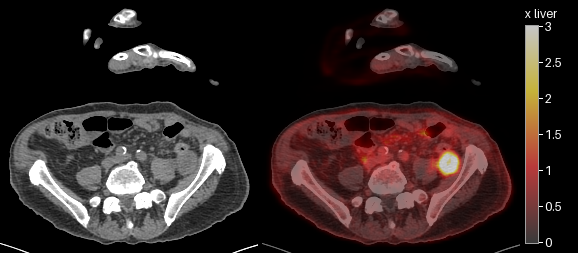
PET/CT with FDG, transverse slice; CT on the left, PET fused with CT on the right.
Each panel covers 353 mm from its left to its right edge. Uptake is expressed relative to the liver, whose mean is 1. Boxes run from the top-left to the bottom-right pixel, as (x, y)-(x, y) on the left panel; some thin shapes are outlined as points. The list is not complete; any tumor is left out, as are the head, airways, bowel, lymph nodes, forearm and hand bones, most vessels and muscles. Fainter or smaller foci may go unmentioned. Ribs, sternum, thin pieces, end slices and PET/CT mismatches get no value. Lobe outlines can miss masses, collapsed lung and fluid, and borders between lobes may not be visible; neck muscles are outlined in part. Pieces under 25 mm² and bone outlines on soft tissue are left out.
Pelvic level.
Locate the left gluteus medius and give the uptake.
Outline (215, 173) (218, 181) (211, 194) (202, 202) (198, 202) (180, 214) (183, 205) (203, 184) (206, 186) (208, 179); mean uptake 0.3 times the liver's.
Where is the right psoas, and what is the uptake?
At (78, 167)-(100, 187); mean uptake 0.3 times the liver's.
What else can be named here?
Left iliacus: outline (198, 165) (199, 169) (194, 179) (181, 190) (173, 191) (172, 189) (183, 178) (193, 172); mean uptake 0.5 times the liver's
Left deep back muscles: (136, 213)-(163, 237); mean uptake 0.3 times the liver's
Left common iliac artery: (136, 150)-(146, 161)
Right ilium: outline (37, 160) (44, 162) (50, 178) (60, 189) (86, 209) (88, 216) (86, 226) (81, 224) (71, 210) (46, 187) (31, 181) (30, 170); mean uptake 0.5 times the liver's
Right iliacus: (58, 182)-(76, 197)
Vertebra: (106, 165)-(144, 193) and (136, 199)-(147, 208) and (109, 202)-(120, 213) and (127, 221)-(132, 227); mean uptake 0.5 times the liver's
Left ilium: outline (207, 145) (213, 146) (222, 154) (224, 168) (219, 173) (215, 170) (207, 176) (181, 205) (168, 225) (164, 215) (169, 198) (172, 194) (183, 191) (195, 179) (201, 168) (204, 148); mean uptake 0.5 times the liver's
Right gluteus medius: outline (41, 188) (44, 188) (55, 196) (68, 208) (69, 211) (66, 211) (49, 199) (43, 193)
Right common iliac vein: (102, 157)-(115, 168); mean uptake 0.9 times the liver's
Sacrum: (137, 190)-(165, 203) and (90, 196)-(100, 206) and (104, 197)-(116, 204); mean uptake 0.5 times the liver's
Left common iliac vein: (116, 154)-(129, 162)
Right deep back muscles: (91, 213)-(126, 238); mean uptake 0.3 times the liver's
Left psoas: (151, 159)-(173, 180); mean uptake 0.5 times the liver's
Right common iliac artery: (115, 146)-(125, 155)
Further areas of uptake in the abdomen or pelvis: (176, 152)-(196, 173); peak above 3 times the liver's mean, the top of the scale.